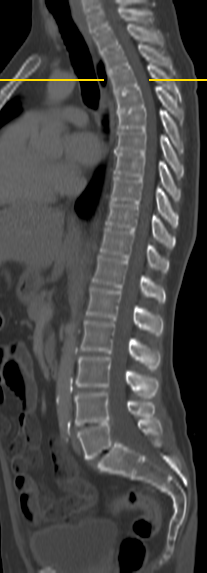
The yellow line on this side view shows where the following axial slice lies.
The line runs through the body of T4.
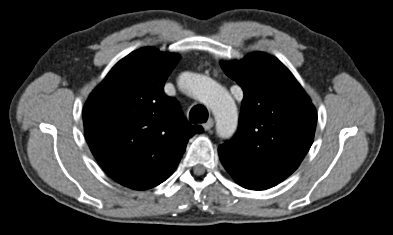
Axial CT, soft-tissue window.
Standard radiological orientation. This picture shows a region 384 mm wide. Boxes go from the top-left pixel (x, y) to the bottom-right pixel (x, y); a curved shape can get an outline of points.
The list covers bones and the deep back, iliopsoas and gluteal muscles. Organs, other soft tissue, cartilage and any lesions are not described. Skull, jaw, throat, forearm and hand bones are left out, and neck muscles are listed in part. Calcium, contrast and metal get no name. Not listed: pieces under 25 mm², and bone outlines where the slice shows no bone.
Anatomy:
T4 vertebra: (183, 137) to (213, 168) and (182, 178) to (215, 197)
Part of T5: (165, 184) to (179, 196) and (182, 172) to (192, 179) and (205, 174) to (213, 179)
Left 2nd rib: (276, 54) to (303, 85)
Left 3rd rib: (319, 106) to (326, 128)
Left 4th rib: (310, 140) to (319, 160)
Left 5th rib: outline (216, 169) (227, 181) (250, 191) (266, 191) (290, 178) (296, 177) (296, 180) (275, 196) (235, 195) (219, 180) (215, 174)
Right 2nd rib: (100, 47) to (132, 79)
Right 3rd rib: (74, 100) to (81, 120)
Right 4th rib: (74, 127) to (82, 146)
Right 5th rib: (154, 164) to (183, 193) and (85, 157) to (109, 185)
Sternum: (172, 36) to (230, 56)
Left scapula: outline (350, 127) (355, 127) (356, 132) (344, 140) (336, 161) (326, 176) (313, 188) (308, 202) (290, 207) (292, 202) (303, 198) (326, 172) (339, 150) (341, 130)
Right scapula: outline (42, 123) (55, 128) (57, 154) (67, 173) (87, 195) (99, 200) (101, 206) (79, 199) (80, 190) (62, 170) (54, 151) (53, 137) (41, 130)
Left deep back muscles: (203, 186) to (232, 206)
Right deep back muscles: (163, 186) to (193, 206)